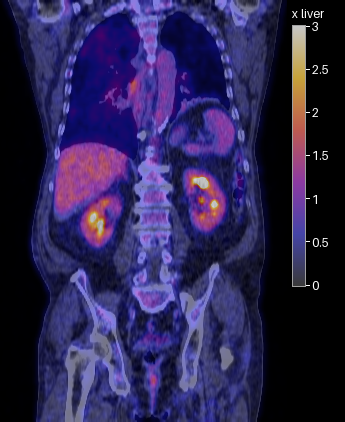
[18F]FDG PET/CT, coronal reformat; fused image.
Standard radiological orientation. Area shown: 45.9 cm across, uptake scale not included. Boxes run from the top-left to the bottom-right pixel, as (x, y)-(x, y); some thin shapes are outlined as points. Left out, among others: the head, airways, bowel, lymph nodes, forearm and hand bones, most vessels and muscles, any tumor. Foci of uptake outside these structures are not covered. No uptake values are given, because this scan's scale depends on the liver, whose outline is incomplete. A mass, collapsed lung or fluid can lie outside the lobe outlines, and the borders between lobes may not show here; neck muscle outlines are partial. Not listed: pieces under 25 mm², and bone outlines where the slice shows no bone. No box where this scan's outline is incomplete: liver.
The plane lies in the back part of the trunk.
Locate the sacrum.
At (133, 284)-(173, 312) and (179, 294)-(188, 308).
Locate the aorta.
At (153, 50)-(175, 130).
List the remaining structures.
Right iliopsoas: (90, 294)-(117, 312)
Right ilium, acetabulum and ischium: outline (75, 272) (84, 272) (85, 287) (93, 302) (97, 303) (98, 306) (102, 306) (103, 309) (107, 309) (107, 312) (112, 313) (114, 316) (115, 337) (122, 356) (123, 371) (129, 384) (129, 393) (126, 396) (122, 396) (121, 393) (115, 393) (112, 390) (109, 383) (108, 366) (103, 362) (104, 347) (90, 340) (94, 319) (89, 303) (75, 281) (70, 280)
Left upper lobe: (161, 13)-(222, 80)
Right adrenal gland: (124, 169)-(126, 177)
Right femur: (64, 341)-(107, 421)
Right kidney: (80, 206)-(121, 246)
Stomach: (171, 128)-(182, 143)
Left psoas: (171, 209)-(187, 258)
Left scapula: (215, 0)-(247, 27)
Portal and splenic vein: (198, 134)-(205, 140)
Right clavicle: (84, 0)-(92, 2)
Left gluteus maximus: (241, 344)-(247, 362)
Right middle lobe: (70, 88)-(100, 99)
Left ribs: (159, 13)-(164, 18) and (193, 13)-(203, 21) and (207, 25)-(215, 33) and (217, 41)-(223, 49) and (222, 56)-(227, 62) and (225, 69)-(231, 77) and (227, 88)-(231, 99) and (232, 109)-(238, 118) and (238, 131)-(244, 140) and (245, 159)-(248, 171) and (247, 200)-(249, 205)
Left kidney: (183, 169)-(225, 230)
Right upper lobe: (72, 16)-(137, 90)
Right psoas: (116, 219)-(133, 274)
Left humerus: (234, 0)-(259, 15)
Left hip bone: outline (213, 263) (217, 263) (218, 271) (212, 284) (211, 293) (203, 309) (202, 340) (197, 359) (196, 380) (194, 387) (182, 390) (179, 387) (183, 371) (182, 353) (189, 333) (186, 315) (187, 303) (189, 302) (189, 297) (192, 297) (193, 300) (200, 300) (206, 293) (209, 287) (209, 272)
Left gluteus medius: (212, 272)-(242, 343)
Left lower lobe: outline (177, 66) (182, 66) (183, 69) (186, 69) (187, 72) (193, 72) (194, 75) (210, 78) (211, 81) (224, 81) (224, 90) (229, 105) (224, 105) (217, 96) (192, 96) (191, 99) (185, 99) (181, 103) (176, 115) (170, 121) (173, 115) (175, 88) (180, 80) (179, 77) (176, 80)
Vertebrae (parts of 12 levels): (123, 0)-(145, 18) and (153, 0)-(170, 8) and (138, 16)-(156, 33) and (141, 31)-(156, 46) and (145, 47)-(155, 58) and (148, 59)-(153, 62) and (143, 153)-(158, 168) and (140, 169)-(166, 183) and (138, 188)-(170, 205) and (135, 209)-(168, 227) and (137, 231)-(169, 249) and (138, 250)-(145, 262) and (162, 250)-(170, 262) and (160, 266)-(176, 280) and (133, 269)-(145, 283)
Left gluteus minimus: (204, 313)-(211, 337)
Left iliacus: (191, 281)-(205, 296)
Left femur: (220, 347)-(231, 371)
Right humerus: (36, 0)-(64, 21)
Right gluteus medius: (48, 284)-(79, 349)
Right scapula: (73, 3)-(79, 12)
Right lower lobe: (60, 81)-(136, 158) and (128, 72)-(134, 77) and (124, 91)-(126, 96)
Right ribs: (105, 3)-(123, 15) and (133, 16)-(136, 24) and (86, 25)-(92, 30) and (75, 41)-(81, 49) and (69, 56)-(74, 62) and (66, 69)-(71, 77) and (65, 84)-(70, 93) and (63, 103)-(68, 115) and (59, 125)-(63, 137) and (55, 147)-(58, 158) and (49, 181)-(52, 190)
Right gluteus minimus: (72, 297)-(93, 343)
Spleen: (181, 109)-(233, 155) and (171, 141)-(176, 146)